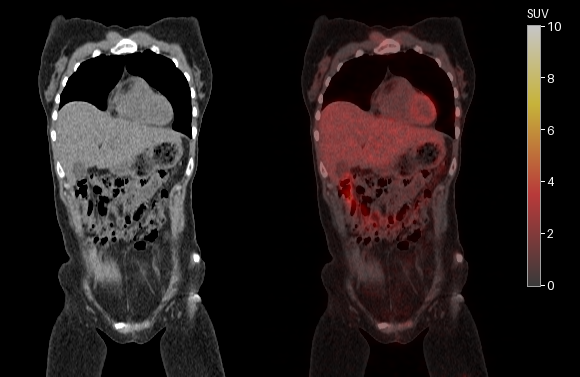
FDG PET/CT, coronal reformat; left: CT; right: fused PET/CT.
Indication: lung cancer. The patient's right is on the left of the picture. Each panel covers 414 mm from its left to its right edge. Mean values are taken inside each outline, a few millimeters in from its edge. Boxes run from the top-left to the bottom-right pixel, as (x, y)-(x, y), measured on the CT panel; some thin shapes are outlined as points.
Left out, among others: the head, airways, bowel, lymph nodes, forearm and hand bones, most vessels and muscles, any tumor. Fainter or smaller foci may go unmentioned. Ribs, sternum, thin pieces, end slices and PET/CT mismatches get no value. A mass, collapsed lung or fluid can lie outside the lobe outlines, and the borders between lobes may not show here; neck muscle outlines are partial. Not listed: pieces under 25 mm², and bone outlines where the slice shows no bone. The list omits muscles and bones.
The plane lies in the front part of the trunk.
Structures:
Gallbladder: (73, 161)-(86, 179); SUVmean 1.4
Liver: (57, 101)-(179, 185); SUVmean 2.1
Left lower lobe: (183, 128)-(190, 134)
Right middle lobe: (60, 71)-(117, 108); SUVmean 0.4
Left upper lobe: (125, 51)-(190, 130); SUVmean 0.3
Right upper lobe: (77, 54)-(123, 80); SUVmean 0.3
Stomach: (108, 141)-(182, 177); SUVmean 0.9
Myocardium: outline (152, 94) (162, 94) (169, 99) (173, 107) (173, 115) (170, 121) (164, 125) (154, 123) (144, 112) (144, 103)
Left ventricle: (151, 98)-(169, 121); SUVmean 1.8
Right ventricle: (113, 77)-(153, 125); SUVmean 1.3